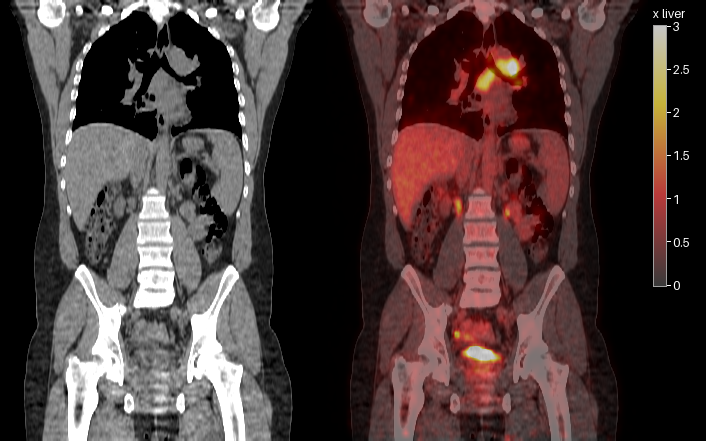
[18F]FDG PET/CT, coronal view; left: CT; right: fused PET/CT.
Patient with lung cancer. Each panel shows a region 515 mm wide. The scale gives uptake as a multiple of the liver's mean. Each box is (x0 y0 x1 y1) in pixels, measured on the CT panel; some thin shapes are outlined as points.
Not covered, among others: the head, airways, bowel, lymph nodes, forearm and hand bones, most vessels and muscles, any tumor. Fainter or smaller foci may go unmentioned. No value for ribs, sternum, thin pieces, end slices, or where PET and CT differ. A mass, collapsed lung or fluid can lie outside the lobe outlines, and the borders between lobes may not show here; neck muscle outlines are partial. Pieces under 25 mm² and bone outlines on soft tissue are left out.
The plane lies in the middle of the trunk.
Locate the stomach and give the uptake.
At (181 138 203 152); mean uptake 0.8 times the liver's.
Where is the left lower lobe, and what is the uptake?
At (172 97 240 137); mean uptake 0.3 times the liver's.
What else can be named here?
Left upper lobe: (170 13 237 102); mean uptake 0.2 times the liver's
Portal and splenic vein: (202 156 210 165)
Left gluteus minimus: (217 303 238 359); mean uptake 0.2 times the liver's
Sacrum: (135 291 173 306); mean uptake 0.6 times the liver's
Aorta: (155 134 170 190) and (171 50 183 58); mean uptake 0.8 times the liver's
Left ilium and acetabulum: outline 228,266 232,266 235,269 238,277 235,278 234,284 222,300 216,316 215,340 220,344 221,349 219,352 207,352 206,356 203,356 198,362 194,362 194,368 199,369 200,377 195,377 194,374 191,381 187,381 187,363 190,359 193,340 192,316 202,316 203,313 208,312 211,303 214,302 217,296 223,275; mean uptake 0.3 times the liver's
Left inferior pubic (ischiopubic) ramus: (176 394 183 412)
Spleen: (205 128 241 215); mean uptake 0.6 times the liver's
Right gluteus minimus: (73 303 98 356); mean uptake 0.4 times the liver's
Left atrium: (157 94 175 112)
Right gluteus medius: (53 278 85 362); mean uptake 0.3 times the liver's
Right kidney: (114 200 123 215)
Right femur: (66 353 111 440); mean uptake 0.4 times the liver's
Left humerus: (252 0 279 30); mean uptake 0.2 times the liver's
Left femur: (198 350 244 440); mean uptake 0.3 times the liver's
Left clavicle: (206 9 215 15)
Left iliopsoas: (190 275 220 315); mean uptake 0.2 times the liver's
Vertebrae (parts of 7 levels): (149 0 167 15) and (153 16 162 21) and (149 188 157 193) and (140 197 167 218) and (137 222 171 243) and (138 247 172 268) and (138 269 173 290); mean uptake 0.7 times the liver's
Right iliopsoas: (92 216 137 306); mean uptake 0.3 times the liver's
Right clavicle: (102 6 111 15)
Left adrenal gland: (174 163 176 174)
Right humerus: (38 0 64 24); mean uptake 0.2 times the liver's
Left scapula: (236 9 243 18)
Urinary bladder: (136 350 170 362); peak above 3 times the liver's mean, the top of the scale
Right ribs: outline 137,0 145,0 146,5 139,5 138,8 133,8 132,12 130,12 126,18 121,18 123,9 126,9 127,6 131,5 131,3 136,3 and (99 25 108 37) and (83 44 90 52) and (77 59 82 68) and (74 75 79 83) and (71 91 77 99) and (70 109 74 121) and (66 131 70 143) and (61 156 64 165) and (61 181 63 190) and (67 206 70 212)
Right ilium and acetabulum: outline 79,266 85,266 89,272 97,296 105,307 110,310 117,303 120,321 116,337 123,363 121,384 118,381 112,381 112,378 108,377 108,372 111,368 109,360 105,359 104,356 99,356 98,352 93,352 94,344 99,337 100,322 94,303 91,302 83,285 75,277 75,272; mean uptake 0.5 times the liver's
Pulmonary artery: (177 63 189 74)
Left psoas: (171 219 198 290); mean uptake 0.2 times the liver's
Left ribs: (171 3 178 8) and (188 9 197 21) and (209 28 219 40) and (227 47 232 55) and (233 63 238 74) and (234 81 239 90) and (239 97 243 105) and (239 113 244 124) and (242 134 247 149) and (245 163 249 174) and (244 188 247 196)
Liver: (65 122 153 230); mean uptake on this slice 1.1 times the whole liver's mean
Inferior vena cava: (130 141 147 190); mean uptake 0.8 times the liver's
Right scapula: (77 6 81 12)
Right lower lobe: (73 84 156 137); mean uptake 0.4 times the liver's
Right inferior pubic (ischiopubic) ramus and ischium: (124 394 133 412)
Right upper lobe: (80 13 156 87); mean uptake 0.3 times the liver's
Left gluteus medius: (230 281 257 356); mean uptake 0.2 times the liver's
Increased uptake in the chest, left of the midline covers (150 56 194 90) (peak above 3 times the liver's mean, the top of the scale). There is a focus of increased uptake in the chest, left of the midline, next to the left upper lobe (peak uptake 1.7 times the liver's mean), at (189 81 195 87).